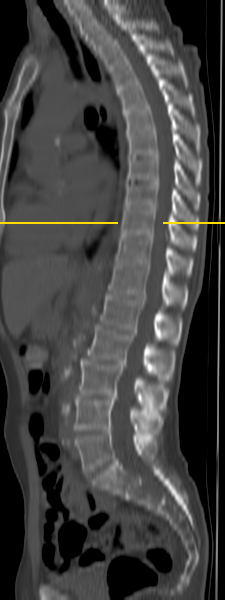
The yellow line on this side view shows where the following axial slice lies.
The slice is at T10.
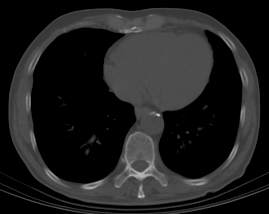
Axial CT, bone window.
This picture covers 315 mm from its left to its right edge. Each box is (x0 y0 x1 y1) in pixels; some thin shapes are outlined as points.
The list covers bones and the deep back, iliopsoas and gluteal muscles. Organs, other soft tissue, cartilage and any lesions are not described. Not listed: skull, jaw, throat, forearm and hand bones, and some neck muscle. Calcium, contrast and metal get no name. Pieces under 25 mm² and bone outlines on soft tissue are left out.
The part of T9 is at (138 185 144 197). T10 vertebra at (114 132 167 187). Left 6th rib at (220 34 235 50). The left 7th rib is at (240 69 247 87). The left 8th rib is at (240 106 244 124). The left 9th rib is at (225 144 238 166). Left 10th rib: (183 179 207 185). The right 6th rib is at (28 53 39 73). The right 7th rib is at (26 94 30 111). Right 8th rib at (30 131 36 149). The right 9th rib is at (44 168 65 186). Right 10th rib at (82 179 106 188). Sternum: (128 20 140 32). Left deep back muscles: (145 180 182 196). Right deep back muscles at (103 181 136 197).